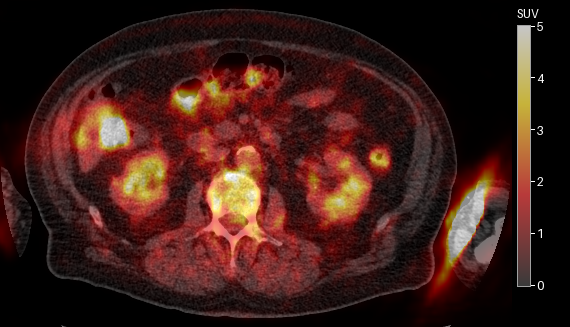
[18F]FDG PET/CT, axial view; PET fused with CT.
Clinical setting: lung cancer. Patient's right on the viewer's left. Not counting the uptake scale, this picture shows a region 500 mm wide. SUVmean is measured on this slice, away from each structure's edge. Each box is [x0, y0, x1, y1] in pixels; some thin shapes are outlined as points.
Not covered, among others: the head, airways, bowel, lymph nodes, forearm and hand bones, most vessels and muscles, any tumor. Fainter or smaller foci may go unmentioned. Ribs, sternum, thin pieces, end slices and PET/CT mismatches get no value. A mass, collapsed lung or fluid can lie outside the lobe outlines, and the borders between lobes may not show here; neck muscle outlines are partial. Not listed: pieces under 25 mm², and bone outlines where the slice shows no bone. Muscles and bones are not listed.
Abdominal level.
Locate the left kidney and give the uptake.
At [306, 150, 371, 218]; SUVmean about 2.7.
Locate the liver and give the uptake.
At [77, 99, 111, 172]; SUVmean about 2.1 away from the focus.
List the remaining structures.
Aorta: [234, 145, 259, 171]; SUVmean about 2.4
Pancreas: [215, 121, 239, 138]; SUVmean about 1.1
Right kidney: [111, 148, 168, 214]; SUVmean about 2.6
Inferior vena cava: [206, 147, 228, 161]; SUVmean about 1.5
Increased uptake in or close to the left kidney lies at [335, 198, 343, 205] and [350, 182, 357, 189]; highest among them: peak SUV 4.7 in this picture. Increased uptake in or close to the right kidney lies at [125, 175, 136, 191], [139, 174, 144, 186] and [158, 169, 161, 176]; brightest of these: peak SUV 4.7 in this picture.
Increased uptake at the level of the abdomen, 23 cm left of the midline covers [448, 182, 485, 261] (peak over SUV 5, where the scale ends). There is a focus of increased uptake at the edge of the liver (peak over SUV 5, where the scale ends), at [100, 116, 127, 146].
Further areas of uptake in the abdomen or pelvis: [176, 93, 195, 110] and [249, 76, 255, 82]; brightest of these: peak over SUV 5, where the scale ends.